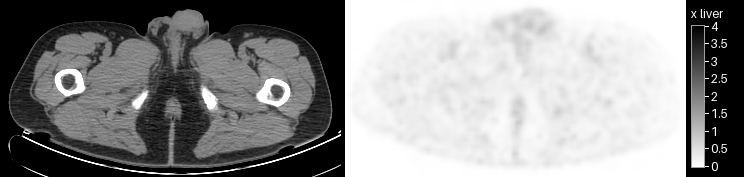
[18F]FDG PET/CT, axial view; CT on the left, PET in inverted gray scale on the right.
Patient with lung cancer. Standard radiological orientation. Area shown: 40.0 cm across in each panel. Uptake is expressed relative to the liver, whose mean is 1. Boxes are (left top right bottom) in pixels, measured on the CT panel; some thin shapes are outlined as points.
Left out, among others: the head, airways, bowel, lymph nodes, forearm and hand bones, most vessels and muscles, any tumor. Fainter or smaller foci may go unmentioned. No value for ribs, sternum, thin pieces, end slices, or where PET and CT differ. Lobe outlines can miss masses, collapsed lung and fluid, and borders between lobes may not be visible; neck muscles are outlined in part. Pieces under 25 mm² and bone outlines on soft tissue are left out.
Pelvis.
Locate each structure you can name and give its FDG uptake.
Left gluteus maximus (197 114 291 156): mean uptake 0.3 times the liver's. The right gluteus maximus is at (54 105 142 151), mean uptake 0.3 times the liver's. The left ischium is at (201 86 216 110). Right ischium at (132 91 146 109). Left femur, (257 78 289 106), mean uptake 0.2 times the liver's. Right femur (55 68 85 95): mean uptake 0.3 times the liver's.